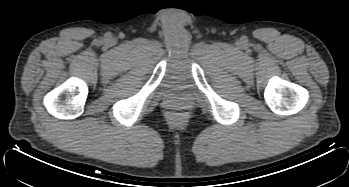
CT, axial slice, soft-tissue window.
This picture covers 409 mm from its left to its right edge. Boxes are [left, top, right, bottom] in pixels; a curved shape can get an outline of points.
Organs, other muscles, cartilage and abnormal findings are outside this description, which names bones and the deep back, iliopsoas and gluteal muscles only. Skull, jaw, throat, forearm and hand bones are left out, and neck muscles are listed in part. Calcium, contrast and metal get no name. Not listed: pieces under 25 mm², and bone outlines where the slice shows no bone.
Pelvic level.
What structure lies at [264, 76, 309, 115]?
Left femur.
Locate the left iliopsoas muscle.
At [257, 53, 278, 77].
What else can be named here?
Right iliopsoas muscle: [70, 49, 96, 75]
Right gluteus maximus: [40, 120, 161, 165]
Left gluteus maximus: [195, 119, 313, 163]
Right ischiopubic ramus and ischium: outline 161,61 165,62 165,69 159,82 145,97 131,125 122,124 114,116 114,104 137,94
Left ischiopubic ramus and ischium: outline 193,63 201,69 205,81 219,97 238,106 238,117 234,122 222,124 215,118 210,103 193,77
Right femur: [43, 77, 87, 119]